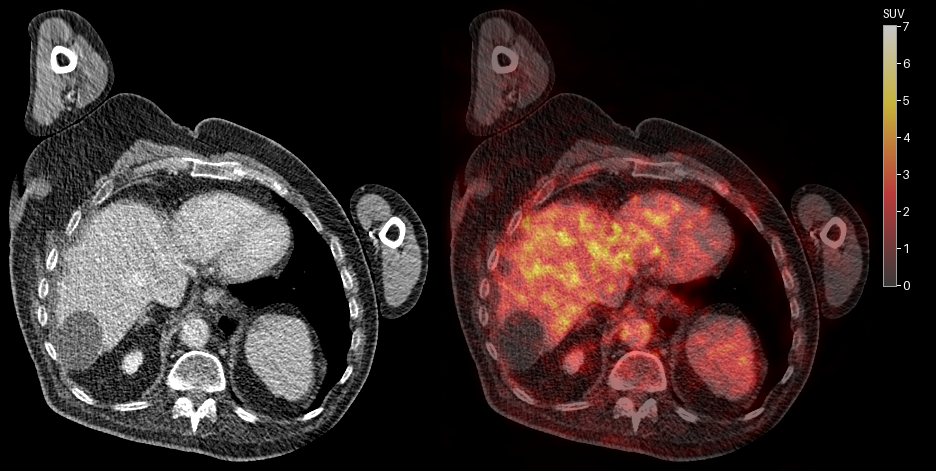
[18F]FDG PET/CT, axial slice; left: CT; right: fused PET/CT.
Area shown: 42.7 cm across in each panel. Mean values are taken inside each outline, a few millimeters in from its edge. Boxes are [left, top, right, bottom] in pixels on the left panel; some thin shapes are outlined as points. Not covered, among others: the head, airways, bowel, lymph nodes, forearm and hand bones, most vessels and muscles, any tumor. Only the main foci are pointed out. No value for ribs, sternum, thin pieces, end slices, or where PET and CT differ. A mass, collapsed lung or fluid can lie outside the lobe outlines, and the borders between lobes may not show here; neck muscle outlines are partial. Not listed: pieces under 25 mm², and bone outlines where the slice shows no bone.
Level of the lung bases and upper abdomen.
Anatomy and uptake:
- Right adrenal gland: [136, 304, 153, 330]
- Right kidney: [122, 351, 142, 374]
- Liver: [56, 203, 193, 351]; SUVmean 3.1
- Left lower lobe: outline 280,277 295,281 305,290 344,295 349,307 350,343 345,352 344,371 315,408 313,406 322,393 331,365 317,327 296,303 276,300 264,305 249,305 229,288 231,284 260,278 278,280 and [220, 318, 232, 333]; SUVmean 0.2
- Left upper lobe: [282, 206, 342, 294]; SUVmean 0.2
- Spleen: [245, 315, 313, 400]; SUVmean 1.9
- Myocardium: [214, 210, 292, 279]; SUVmean 1.9
- Left ventricle: [240, 221, 282, 262]; SUVmean 1.6
- Right ventricle: [174, 192, 264, 259]; SUVmean 2.6
- Aorta: [180, 318, 208, 348]; SUVmean 2.6
- Inferior vena cava: [153, 284, 182, 306]; SUVmean 1.9
- Left deep back muscles: [202, 414, 255, 443]; SUVmean 0.5
- Right deep back muscles: [137, 411, 187, 436]; SUVmean 0.7
- Left humerus: [379, 217, 405, 247]; SUVmean 0.9
- Right humerus: [50, 46, 76, 73]; SUVmean 0.4
- Sternum: [193, 164, 224, 177]
- Vertebrae (parts of two levels): [168, 352, 224, 391] and [173, 398, 188, 417] and [205, 400, 216, 420] and [182, 403, 208, 420] and [193, 420, 196, 430]; SUVmean 1.6
- Right ribs: [94, 184, 110, 202] and [68, 210, 81, 231] and [46, 249, 56, 268] and [39, 278, 47, 296] and [37, 307, 45, 323] and [45, 343, 55, 357] and [71, 389, 91, 403] and [114, 402, 146, 410]
- Left ribs: [305, 212, 321, 229] and [331, 241, 341, 256] and [340, 270, 352, 286] and [350, 298, 356, 317] and [351, 332, 359, 346] and [340, 366, 352, 382] and [303, 407, 322, 419] and [236, 408, 256, 422]